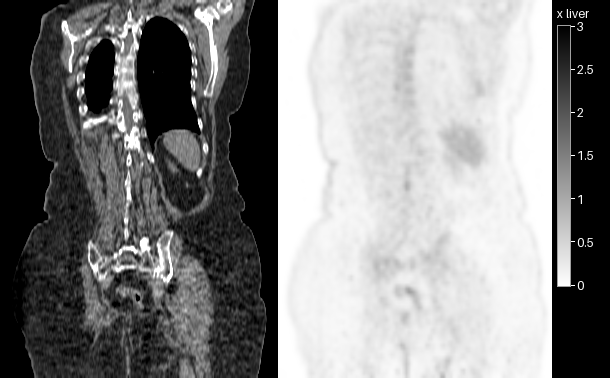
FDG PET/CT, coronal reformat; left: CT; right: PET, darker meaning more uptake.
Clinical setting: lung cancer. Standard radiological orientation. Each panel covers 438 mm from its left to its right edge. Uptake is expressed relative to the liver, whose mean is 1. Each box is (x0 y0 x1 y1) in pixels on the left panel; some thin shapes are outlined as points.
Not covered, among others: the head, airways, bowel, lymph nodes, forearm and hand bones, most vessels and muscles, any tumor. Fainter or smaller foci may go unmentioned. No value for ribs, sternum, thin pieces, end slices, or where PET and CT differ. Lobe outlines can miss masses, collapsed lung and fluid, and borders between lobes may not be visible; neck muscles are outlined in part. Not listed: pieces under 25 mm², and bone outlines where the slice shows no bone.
The plane lies in the back part of the trunk.
Left kidney at (169 162 176 171). Left lower lobe, (137 37 198 143), mean uptake 0.3 times the liver's. Right lower lobe (86 44 114 111): mean uptake 0.4 times the liver's. Left upper lobe (142 19 191 83): mean uptake 0.2 times the liver's. The right upper lobe is at (99 41 109 46). Spleen (163 131 199 171): mean uptake 0.8 times the liver's. Left deep back muscles, (130 156 165 240) and (133 3 148 18), mean uptake 0.3 times the liver's. Right deep back muscles (84 137 124 255) and (109 9 126 27): mean uptake 0.4 times the liver's. Left gluteus maximus (163 256 212 377): mean uptake 0.3 times the liver's. Right gluteus maximus (81 259 107 333): mean uptake 0.3 times the liver's. Left gluteus medius (171 237 185 268): mean uptake 0.3 times the liver's. Left ilium, (156 231 172 280), mean uptake 0.5 times the liver's. The right ilium is at (88 241 100 271), mean uptake 0.5 times the liver's. Sacrum, (96 244 156 280), mean uptake 0.6 times the liver's. Left clavicle at (196 0 207 2). Left humerus (216 0 231 15): mean uptake 0.2 times the liver's. Left scapula, outline 207,6 214,6 218,16 217,21 215,18 211,25 212,40 217,56 217,71 211,96 205,96 204,93 211,74 210,34 206,25 196,18 196,9 200,9 203,12, mean uptake 0.4 times the liver's. The right scapula is at outline 62,22 66,22 70,34 83,34 86,28 91,28 92,31 92,33 87,33 83,40 76,40 73,44 71,71 69,59 72,47 67,34 62,30. Vertebrae (parts of 15 levels): (127 9 131 21) and (124 16 144 30) and (112 25 126 36) and (132 28 136 43) and (120 41 123 52) and (128 44 135 58) and (117 59 133 71) and (117 72 134 83) and (118 84 135 96) and (118 100 121 108) and (130 100 137 108) and (110 112 124 130) and (133 112 137 121) and (124 128 139 149) and (112 134 118 140) and (138 147 143 155) and (126 153 131 165) and (125 172 129 183) and (127 187 131 199) and (125 219 127 224) and (125 228 127 240) and (139 241 143 246). Right ribs at (105 25 107 30) and (86 41 99 49) and (114 41 119 46) and (116 53 118 58) and (79 56 88 65) and (114 66 117 74) and (77 75 84 83) and (114 81 116 90) and (77 87 83 99) and (109 97 116 105) and (79 106 85 115) and (84 116 114 127). The left ribs are at (146 16 153 21) and (179 25 187 33) and (138 28 140 33) and (190 44 195 52) and (136 47 137 52) and (192 56 196 65) and (192 69 196 77) and (190 81 194 90) and (192 97 195 108) and (138 112 140 118) and (198 119 202 130) and (141 128 145 136) and (204 144 207 152) and (148 153 153 161) and (197 169 201 177).